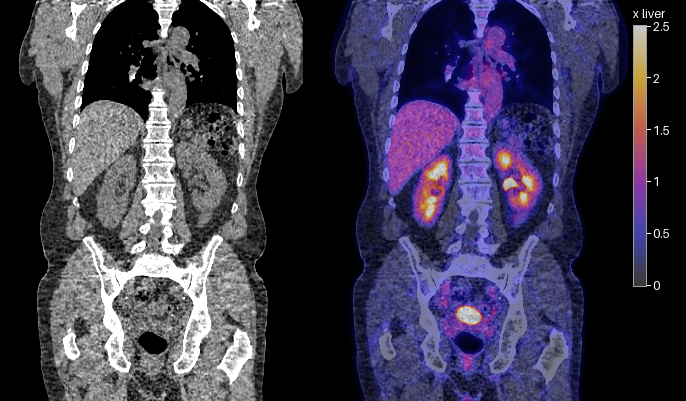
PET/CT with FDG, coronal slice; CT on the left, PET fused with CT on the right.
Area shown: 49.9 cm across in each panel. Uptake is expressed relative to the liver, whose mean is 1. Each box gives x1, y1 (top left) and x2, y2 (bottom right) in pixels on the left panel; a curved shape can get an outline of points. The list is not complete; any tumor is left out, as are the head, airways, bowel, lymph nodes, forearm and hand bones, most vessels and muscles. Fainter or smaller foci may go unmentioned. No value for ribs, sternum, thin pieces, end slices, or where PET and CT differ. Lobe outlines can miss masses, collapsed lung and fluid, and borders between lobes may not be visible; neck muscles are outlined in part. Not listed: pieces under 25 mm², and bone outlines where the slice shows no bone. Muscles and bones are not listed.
The plane lies in the back part of the trunk.
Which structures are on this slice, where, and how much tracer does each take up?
| Structure | Location | Uptake |
|---|---|---|
| right adrenal gland | x1=132 y1=143 x2=137 y2=147 | - |
| left kidney | x1=177 y1=143 x2=225 y2=211 | mean uptake 1.5 times the liver's |
| right kidney | x1=96 y1=157 x2=134 y2=230 | mean uptake 1.6 times the liver's |
| liver | x1=72 y1=101 x2=140 y2=197 | mean uptake on this slice 1.0 times the whole liver's mean |
| left lower lobe | x1=186 y1=70 x2=235 y2=112 | mean uptake 0.3 times the liver's |
| right lower lobe | x1=80 y1=67 x2=153 y2=120 | mean uptake 0.2 times the liver's |
| right middle lobe | outline 108,67 126,68 112,69 111,71 104,72 91,72 87,75 88,70 107,69 | - |
| left upper lobe | x1=172 y1=0 x2=235 y2=77 | mean uptake 0.2 times the liver's |
| right upper lobe | x1=88 y1=0 x2=159 y2=69 | mean uptake 0.2 times the liver's |
| pancreas | x1=193 y1=138 x2=207 y2=150 | mean uptake 0.7 times the liver's |
| stomach | x1=182 y1=120 x2=193 y2=129 | - |
| aorta | x1=168 y1=78 x2=186 y2=119 and x1=172 y1=29 x2=189 y2=50 | mean uptake 0.8 times the liver's |
| pulmonary artery | x1=182 y1=51 x2=196 y2=65 | - |
Increased uptake in or close to the left kidney lies at x1=184 y1=155 x2=193 y2=164, x1=187 y1=179 x2=199 y2=188 and x1=206 y1=176 x2=215 y2=189; highest among them: peak above 2.5 times the liver's mean, the top of the scale. Increased uptake in or close to the right kidney lies at x1=109 y1=196 x2=119 y2=217 and x1=112 y1=162 x2=129 y2=179; brightest of these: peak above 2.5 times the liver's mean, the top of the scale.
There is increased uptake at x1=141 y1=307 x2=164 y2=322 (peak above 2.5 times the liver's mean, the top of the scale).